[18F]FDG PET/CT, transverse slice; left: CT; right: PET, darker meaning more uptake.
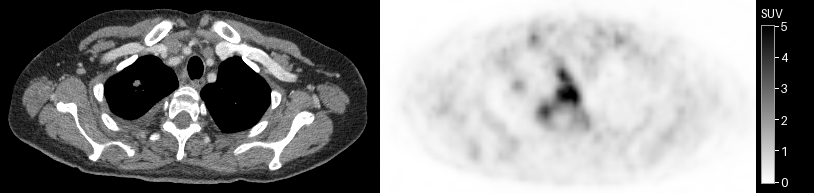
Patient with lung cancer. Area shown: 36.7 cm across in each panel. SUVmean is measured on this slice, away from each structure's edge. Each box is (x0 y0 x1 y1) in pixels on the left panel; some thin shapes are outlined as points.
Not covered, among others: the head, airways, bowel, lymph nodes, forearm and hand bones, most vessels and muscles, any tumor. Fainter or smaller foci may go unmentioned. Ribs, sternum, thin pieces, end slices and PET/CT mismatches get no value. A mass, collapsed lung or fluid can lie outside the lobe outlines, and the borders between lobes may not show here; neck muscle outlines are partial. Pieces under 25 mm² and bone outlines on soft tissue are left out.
Level of the thoracic inlet.
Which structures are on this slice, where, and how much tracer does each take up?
Left upper lobe, (200 57 270 133), SUVmean 0.4. Right upper lobe (103 55 176 118): SUVmean 0.5. The left deep back muscles are at (187 137 213 159), SUVmean 0.6. Right deep back muscles (148 134 176 157): SUVmean 0.4. Left clavicle, (213 21 240 43), SUVmean 1.1. Right clavicle (144 21 171 45): SUVmean 1.7. The left scapula is at outline 302,111 310,113 313,119 302,125 282,149 277,168 269,167 273,156 269,147 255,145 234,154 244,143 268,143 283,138 295,116, SUVmean 0.9. Right scapula at outline 59,103 73,103 76,106 78,123 92,140 99,144 122,141 134,151 133,155 129,156 117,144 109,144 93,160 90,157 93,152 91,144 78,128 74,117 57,108. The vertebrae (parts of three levels) are at (174 86 197 99) and (169 100 199 121) and outline 166,123 177,129 187,129 191,125 197,125 200,128 185,140 182,156 179,159 177,158 177,137 165,130 163,125 and (151 134 157 139). Right ribs at (117 55 136 68) and (94 83 102 99) and (102 114 116 130). The left ribs are at (242 55 258 71) and (271 91 281 106) and (200 105 205 113) and (251 121 267 136).